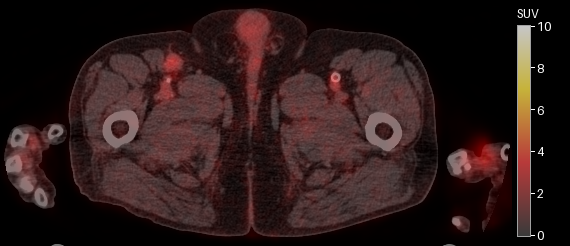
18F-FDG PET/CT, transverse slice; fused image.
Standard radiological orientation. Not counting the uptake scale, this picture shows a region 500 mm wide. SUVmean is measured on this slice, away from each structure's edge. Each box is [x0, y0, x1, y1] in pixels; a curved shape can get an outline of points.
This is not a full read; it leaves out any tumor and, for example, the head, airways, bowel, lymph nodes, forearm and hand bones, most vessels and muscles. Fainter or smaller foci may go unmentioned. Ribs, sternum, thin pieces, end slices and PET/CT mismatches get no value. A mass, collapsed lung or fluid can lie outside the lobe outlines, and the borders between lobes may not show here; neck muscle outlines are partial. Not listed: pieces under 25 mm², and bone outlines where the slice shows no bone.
Upper thighs.
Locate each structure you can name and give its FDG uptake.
[{"structure": "left gluteus maximus", "location": "[295, 161, 405, 224]", "uptake": "SUVmean 0.6"}, {"structure": "right gluteus maximus", "location": "[98, 161, 210, 222]", "uptake": "SUVmean 0.8"}, {"structure": "left femur", "location": "[365, 112, 401, 150]", "uptake": "SUVmean 0.7"}, {"structure": "right femur", "location": "[102, 110, 138, 147]", "uptake": "SUVmean 0.8"}]